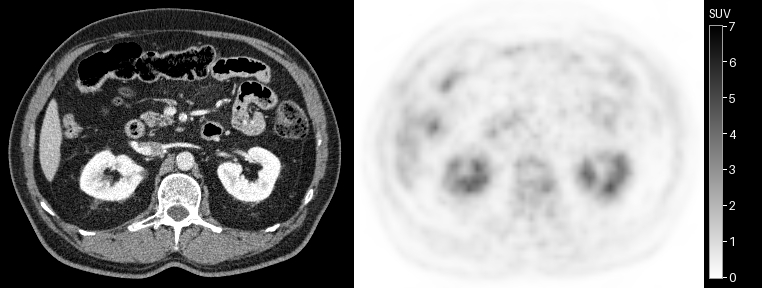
PET/CT with FDG, axial view; left: CT; right: PET, darker meaning more uptake.
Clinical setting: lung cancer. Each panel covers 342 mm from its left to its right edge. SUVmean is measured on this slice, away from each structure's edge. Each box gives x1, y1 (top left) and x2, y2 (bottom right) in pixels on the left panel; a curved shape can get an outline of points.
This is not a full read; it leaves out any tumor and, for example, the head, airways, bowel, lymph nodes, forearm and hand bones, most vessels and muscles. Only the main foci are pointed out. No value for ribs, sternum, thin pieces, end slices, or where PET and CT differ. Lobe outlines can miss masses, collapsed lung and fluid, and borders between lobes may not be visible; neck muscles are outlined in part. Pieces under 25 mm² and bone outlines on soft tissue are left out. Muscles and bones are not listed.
Abdomen.
The left kidney is at x1=217 y1=147 x2=280 y2=200, SUVmean about 2.8. Right kidney x1=80 y1=152 x2=143 y2=200: SUVmean about 2.4. Liver x1=39 y1=100 x2=63 y2=182: SUVmean about 1.6. Pancreas, x1=141 y1=112 x2=172 y2=126, SUVmean about 1.5. The aorta is at x1=176 y1=152 x2=193 y2=169, SUVmean about 1.6. Inferior vena cava at x1=141 y1=141 x2=161 y2=154.
Increased uptake in or close to the left kidney lies at x1=253 y1=183 x2=259 y2=190; peak SUV 4.6 in this picture. Increased uptake in or close to the right kidney lies at x1=118 y1=180 x2=125 y2=183; peak SUV 4.2 in this picture.